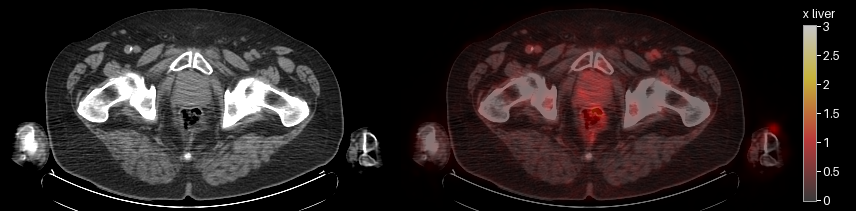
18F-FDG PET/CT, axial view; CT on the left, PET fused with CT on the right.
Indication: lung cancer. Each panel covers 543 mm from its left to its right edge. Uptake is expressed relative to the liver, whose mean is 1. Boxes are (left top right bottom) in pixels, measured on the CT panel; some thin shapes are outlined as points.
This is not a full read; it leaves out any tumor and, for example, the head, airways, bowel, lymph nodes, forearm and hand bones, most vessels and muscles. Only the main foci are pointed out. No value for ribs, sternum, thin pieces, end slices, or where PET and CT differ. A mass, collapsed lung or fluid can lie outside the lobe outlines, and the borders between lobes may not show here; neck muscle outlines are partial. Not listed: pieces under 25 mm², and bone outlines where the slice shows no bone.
The slice passes through the pelvis.
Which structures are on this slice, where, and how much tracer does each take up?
Outlined structures:
Right femoral artery: (124 46 131 52)
Right femoral vein: (133 46 138 51)
Left gluteus maximus: (200 135 292 183); mean uptake 0.2 times the liver's
Right gluteus maximus: (96 130 173 182); mean uptake 0.2 times the liver's
Left iliopsoas: (263 68 279 84); mean uptake 0.2 times the liver's
Right iliopsoas: (104 62 118 75); mean uptake 0.3 times the liver's
Left hip bone around the acetabulum: (223 88 256 127); mean uptake 0.3 times the liver's
Left pubic bone: (193 53 212 74); mean uptake 0.5 times the liver's
Right hip bone around the acetabulum: (131 86 154 119); mean uptake 0.4 times the liver's
Right pubic bone: (170 52 191 70); mean uptake 0.4 times the liver's
Coccyx or lowest sacrum: (184 153 190 158)
Left femur: (236 78 308 126); mean uptake 0.1 times the liver's
Right femur: (78 73 143 122); mean uptake 0.2 times the liver's